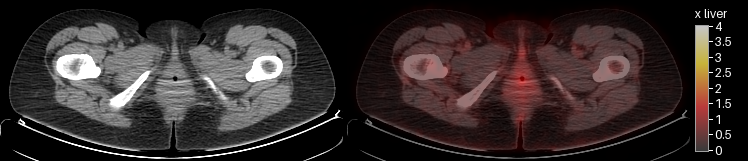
PET/CT with FDG, axial slice; left: CT; right: fused PET/CT.
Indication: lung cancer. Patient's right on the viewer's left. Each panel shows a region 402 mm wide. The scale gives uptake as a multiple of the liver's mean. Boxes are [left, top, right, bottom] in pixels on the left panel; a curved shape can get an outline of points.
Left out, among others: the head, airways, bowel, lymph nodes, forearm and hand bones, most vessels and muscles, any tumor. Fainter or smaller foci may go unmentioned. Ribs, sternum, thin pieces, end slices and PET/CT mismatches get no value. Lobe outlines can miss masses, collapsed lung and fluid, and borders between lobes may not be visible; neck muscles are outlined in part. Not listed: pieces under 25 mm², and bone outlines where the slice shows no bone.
Pelvic level.
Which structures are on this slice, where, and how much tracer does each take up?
[{"structure": "left gluteus maximus", "location": "[220, 85, 290, 130]", "uptake": "mean uptake 0.3 times the liver's"}, {"structure": "right gluteus maximus", "location": "outline 59,86 82,92 99,109 126,117 128,124 121,126 106,123 65,105 56,96", "uptake": "mean uptake 0.3 times the liver's"}, {"structure": "right iliopsoas", "location": "[91, 46, 103, 58]"}, {"structure": "left inferior pubic (ischiopubic) ramus and ischium", "location": "[203, 76, 225, 98]"}, {"structure": "right inferior pubic (ischiopubic) ramus and ischium", "location": "outline 146,71 149,71 146,78 123,105 117,108 110,105 113,97 130,87"}, {"structure": "left femur", "location": "[246, 55, 283, 81]", "uptake": "mean uptake 0.4 times the liver's"}, {"structure": "right femur", "location": "[55, 54, 99, 80]", "uptake": "mean uptake 0.5 times the liver's"}]